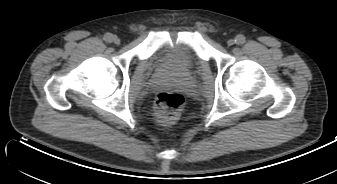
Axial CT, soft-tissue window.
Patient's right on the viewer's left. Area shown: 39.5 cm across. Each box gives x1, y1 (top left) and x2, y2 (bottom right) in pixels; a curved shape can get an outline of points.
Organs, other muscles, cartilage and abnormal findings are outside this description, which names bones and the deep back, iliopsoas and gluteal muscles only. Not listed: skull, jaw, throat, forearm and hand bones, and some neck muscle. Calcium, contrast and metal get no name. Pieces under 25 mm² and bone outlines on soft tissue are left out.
The slice passes through the pelvis.
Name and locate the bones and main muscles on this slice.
[{"structure": "left hip bone", "location": "outline 183,32 197,33 211,47 234,58 233,63 221,75 221,84 224,89 249,104 246,108 224,115 206,125 215,100 217,66 214,59 206,60 190,45 177,42 178,34"}, {"structure": "right hip bone", "location": "outline 151,32 166,32 169,40 146,58 134,58 128,66 127,105 133,121 131,127 113,113 97,106 93,100 109,94 122,84 123,73 112,58 135,48"}, {"structure": "coccyx or lowest sacrum", "location": "x1=160 y1=150 x2=176 y2=158"}, {"structure": "left femur", "location": "x1=226 y1=60 x2=294 y2=117"}, {"structure": "right femur", "location": "x1=44 y1=57 x2=117 y2=109"}, {"structure": "left gluteus maximus", "location": "x1=187 y1=117 x2=301 y2=160"}, {"structure": "right gluteus maximus", "location": "x1=37 y1=110 x2=149 y2=161"}, {"structure": "left iliopsoas", "location": "x1=239 y1=41 x2=269 y2=60"}, {"structure": "right iliopsoas", "location": "x1=77 y1=38 x2=105 y2=52"}]